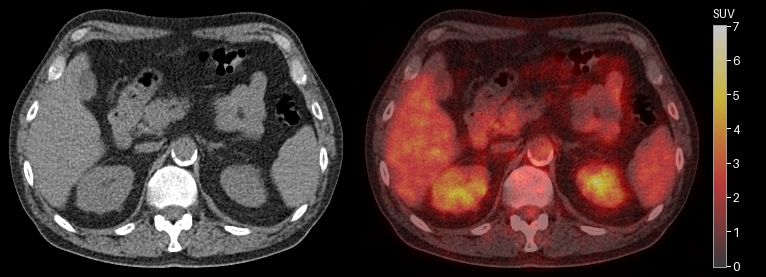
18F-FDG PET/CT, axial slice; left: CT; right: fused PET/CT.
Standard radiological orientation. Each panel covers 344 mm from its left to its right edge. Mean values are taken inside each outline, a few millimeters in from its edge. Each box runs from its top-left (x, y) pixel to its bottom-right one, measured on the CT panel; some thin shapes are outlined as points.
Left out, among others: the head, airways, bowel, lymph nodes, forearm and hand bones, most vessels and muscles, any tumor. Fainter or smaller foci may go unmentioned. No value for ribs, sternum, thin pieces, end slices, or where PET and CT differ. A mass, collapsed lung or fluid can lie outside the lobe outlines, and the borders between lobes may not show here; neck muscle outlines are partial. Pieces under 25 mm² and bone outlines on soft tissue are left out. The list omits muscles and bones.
Abdominal level.
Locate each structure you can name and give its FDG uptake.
Left adrenal at (208, 143) to (222, 150). Gallbladder (79, 69) to (96, 99): mean SUV 1.4, below the liver. Left kidney (220, 165) to (266, 207): mean SUV 3.9, above the liver. Right kidney (76, 165) to (133, 211): mean SUV 3.5, above the liver. Liver (29, 52) to (104, 207): mean SUV 2.6. Pancreas, (139, 97) to (187, 133), mean SUV 2.3, similar to the liver. Spleen, (271, 126) to (318, 207), mean SUV 2.2, below the liver. The stomach with its contents is at (119, 69) to (161, 108), mean SUV 0.8, well below the liver. Aorta, (170, 137) to (196, 162), mean SUV 2.5, similar to the liver. IVC: (136, 141) to (159, 151). Portal or splenic vein at (160, 108) to (184, 125).
Increased uptake in or close to the left kidney lies at (231, 171) to (254, 195); SUV up to 6.4 here. Increased uptake in or close to the right kidney lies at (91, 187) to (114, 202) and (123, 185) to (128, 191); brightest of these: SUV up to 4.9 here.